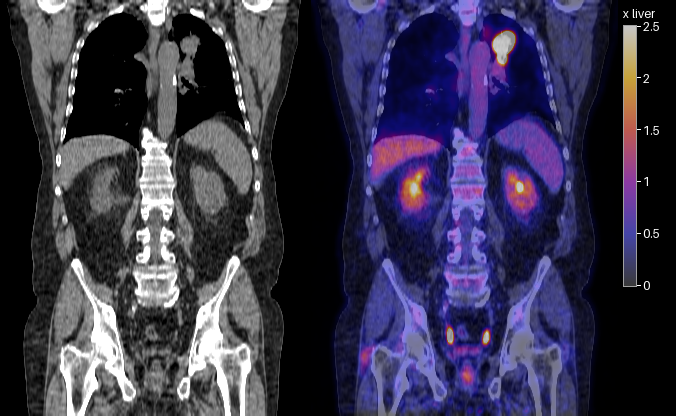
FDG PET/CT, coronal view; CT on the left, PET fused with CT on the right.
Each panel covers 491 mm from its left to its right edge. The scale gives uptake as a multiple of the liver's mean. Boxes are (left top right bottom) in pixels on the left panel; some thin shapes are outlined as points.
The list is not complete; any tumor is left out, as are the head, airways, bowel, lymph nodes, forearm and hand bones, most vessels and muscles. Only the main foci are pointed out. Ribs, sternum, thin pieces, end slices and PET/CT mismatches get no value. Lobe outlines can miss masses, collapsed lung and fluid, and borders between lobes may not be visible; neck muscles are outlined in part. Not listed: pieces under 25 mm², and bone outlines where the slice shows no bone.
The plane lies in the back part of the trunk.
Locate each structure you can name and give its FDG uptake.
[{"structure": "left kidney", "location": "(191 166 225 212)", "uptake": "mean uptake 1.4 times the liver's"}, {"structure": "right kidney", "location": "(90 169 113 212)", "uptake": "mean uptake 1.7 times the liver's"}, {"structure": "liver", "location": "(60 134 129 190)", "uptake": "here 1.2 times the whole liver's mean"}, {"structure": "left lower lobe", "location": "(177 72 242 137)", "uptake": "mean uptake 0.3 times the liver's"}, {"structure": "right lower lobe", "location": "(64 66 146 149)", "uptake": "mean uptake 0.4 times the liver's"}, {"structure": "left upper lobe", "location": "outline 190,13 191,16 200,19 201,22 205,22 207,27 214,31 222,41 231,80 225,80 224,77 214,77 213,74 197,74 196,66 207,43 207,31 204,27 189,27 188,30 185,30 181,34 179,46 176,40 169,40 170,31 173,30 174,19 177,16 189,16 and (180 50 184 58)", "uptake": "mean uptake 0.3 times the liver's"}, {"structure": "right upper lobe", "location": "(76 13 146 87)", "uptake": "mean uptake 0.3 times the liver's"}, {"structure": "spleen", "location": "(184 122 252 193)", "uptake": "mean uptake 0.7 times the liver's"}, {"structure": "aorta", "location": "(158 41 179 137)", "uptake": "mean uptake 0.8 times the liver's"}, {"structure": "pulmonary artery", "location": "(185 69 192 80)"}, {"structure": "left gluteus medius", "location": "(230 269 258 340)", "uptake": "mean uptake 0.3 times the liver's"}, {"structure": "right gluteus medius", "location": "(53 269 79 352)", "uptake": "mean uptake 0.4 times the liver's"}, {"structure": "left gluteus minimus", "location": "(218 297 236 343)", "uptake": "mean uptake 0.3 times the liver's"}, {"structure": "right gluteus minimus", "location": "(71 297 93 343)", "uptake": "mean uptake 0.4 times the liver's"}, {"structure": "left psoas", "location": "(177 203 191 255)", "uptake": "mean uptake 0.3 times the liver's"}, {"structure": "left iliacus", "location": "(199 275 223 306)", "uptake": "mean uptake 0.2 times the liver's"}, {"structure": "right iliopsoas", "location": "(88 278 112 302)", "uptake": "mean uptake 0.3 times the liver's"}, {"structure": "right psoas", "location": "(125 197 138 237)"}, {"structure": "left ilium, acetabulum and ischium", "location": "outline 232,256 237,256 239,265 218,307 217,324 222,335 221,340 203,347 201,356 205,360 204,368 197,368 190,375 187,396 181,399 177,393 177,388 182,378 188,377 189,357 193,335 196,331 196,316 201,307 204,307 205,303 215,297 223,287 229,260 232,259", "uptake": "mean uptake 0.4 times the liver's"}, {"structure": "right ilium, acetabulum and ischium", "location": "outline 73,260 78,260 80,263 85,284 88,285 92,293 99,300 107,303 107,306 113,310 124,377 135,391 132,399 124,399 116,375 106,368 106,363 110,356 108,347 104,346 103,343 95,343 92,340 94,310 91,300 86,296 86,291 75,274 72,265", "uptake": "mean uptake 0.5 times the liver's"}, {"structure": "sacrum", "location": "(165 303 169 306)"}, {"structure": "left femur", "location": "(199 338 250 415)", "uptake": "mean uptake 0.2 times the liver's"}, {"structure": "right femur", "location": "(60 341 112 415)", "uptake": "mean uptake 0.3 times the liver's"}, {"structure": "left humerus", "location": "(242 0 272 12)", "uptake": "mean uptake 0.2 times the liver's"}, {"structure": "right humerus", "location": "(38 0 66 12)", "uptake": "mean uptake 0.2 times the liver's"}, {"structure": "vertebrae (parts of 11 levels)", "location": "(147 0 167 5) and (147 6 164 18) and (152 19 162 24) and (150 138 154 140) and (143 144 168 159) and (140 163 172 180) and (140 185 173 202) and (141 206 149 218) and (161 206 171 218) and (136 228 148 243) and (160 228 173 240) and (136 247 148 262) and (162 247 174 262) and (134 272 176 293)", "uptake": "mean uptake 0.8 times the liver's"}, {"structure": "right ribs", "location": "(109 6 122 15) and (141 6 145 12) and (88 22 97 30) and (77 41 83 46) and (73 53 77 62) and (71 69 76 77) and (69 84 73 96) and (66 106 72 115) and (61 128 65 140) and (56 153 60 165) and (56 188 59 196) and (62 216 66 224)"}, {"structure": "left ribs", "location": "(191 9 203 18) and (213 28 222 33) and (226 44 231 49) and (229 56 235 65) and (233 72 238 80) and (236 88 241 96) and (239 100 244 112) and (245 122 250 133) and (253 147 257 159) and (255 181 259 190)"}]
On PET there is increased uptake at (205 181 211 193), in or next to the left kidney (peak above 2.5 times the liver's mean, the top of the scale). On PET there is increased uptake at (97 175 109 196), in or next to the right kidney (peak above 2.5 times the liver's mean, the top of the scale).
Focal uptake in the left lung field, in or next to the left upper lobe, at (181 31 204 65): peak above 2.5 times the liver's mean, the top of the scale.
There is increased uptake outside the named organs at (136 328 141 343) and (172 332 178 343) (brightest of these: peak above 2.5 times the liver's mean, the top of the scale).